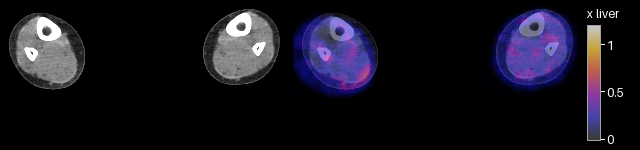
[18F]FDG PET/CT, axial view; left: CT; right: fused PET/CT.
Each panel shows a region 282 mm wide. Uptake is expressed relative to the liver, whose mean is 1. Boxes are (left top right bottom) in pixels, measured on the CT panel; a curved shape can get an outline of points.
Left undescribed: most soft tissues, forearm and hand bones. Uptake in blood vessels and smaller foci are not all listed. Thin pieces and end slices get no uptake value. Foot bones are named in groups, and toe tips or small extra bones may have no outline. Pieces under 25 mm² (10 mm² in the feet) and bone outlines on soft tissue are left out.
The slice passes through the lower legs.
[{"structure": "left fibula", "location": "(252 42 264 55)"}, {"structure": "right fibula", "location": "(25 47 37 60)"}, {"structure": "left tibia", "location": "(226 12 251 37)", "uptake": "mean uptake 0.1 times the liver's"}, {"structure": "right tibia", "location": "(36 17 60 41)", "uptake": "mean uptake 0.2 times the liver's"}]